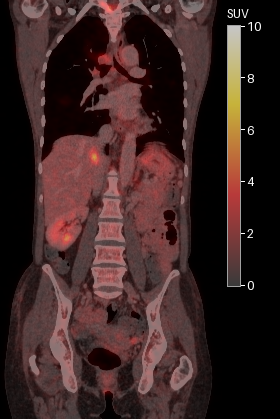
PET/CT with FDG, coronal view; PET fused with CT.
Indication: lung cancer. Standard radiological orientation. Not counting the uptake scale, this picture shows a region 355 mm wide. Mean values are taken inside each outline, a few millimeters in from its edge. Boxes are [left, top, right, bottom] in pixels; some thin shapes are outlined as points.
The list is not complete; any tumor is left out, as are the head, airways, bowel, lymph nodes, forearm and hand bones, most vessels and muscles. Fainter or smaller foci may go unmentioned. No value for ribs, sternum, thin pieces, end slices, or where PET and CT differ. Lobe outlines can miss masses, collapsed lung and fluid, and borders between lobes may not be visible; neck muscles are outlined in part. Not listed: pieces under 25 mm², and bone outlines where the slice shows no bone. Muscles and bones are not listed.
The plane lies in the middle of the trunk.
Right kidney [46, 207, 87, 249]: SUVmean 2.7. The liver is at [43, 134, 97, 223], SUVmean 1.7. The left lower lobe is at [138, 97, 183, 159] and [135, 147, 140, 153], SUVmean 0.3. Right lower lobe [41, 81, 106, 158] and [94, 94, 97, 103] and [85, 97, 90, 103] and [100, 91, 104, 92]: SUVmean 0.4. The right middle lobe is at [67, 82, 87, 85]. The left upper lobe is at [124, 16, 183, 103], SUVmean 0.3. The right upper lobe is at [46, 16, 106, 82], SUVmean 0.3. Pancreas, [141, 179, 164, 204], SUVmean 1.7. Spleen: [179, 170, 181, 176] and [178, 181, 181, 185]. Stomach [137, 145, 174, 182]: SUVmean 2.3. Left atrium, [106, 87, 134, 116], SUVmean 1.4. Aorta [119, 132, 136, 189] and [121, 46, 137, 64]: SUVmean 1.3. Left iliac vein: [123, 280, 136, 297]. The inferior vena cava is at [91, 124, 112, 195], SUVmean 1.4. Portal and splenic vein at [143, 179, 148, 182]. Pulmonary artery [130, 67, 144, 78] and [95, 78, 108, 84]: SUVmean 1.1.
Increased uptake in or close to the right kidney lies at [63, 234, 69, 240]; peak SUV 5.0 in this picture.
There is a focus of increased uptake in the lower neck, near the midline, next to the spine (peak SUV 4.3 in this picture), at [107, 4, 116, 9]. There is a focus of increased uptake in the chest, near the midline (peak SUV 3.3 in this picture), at [98, 54, 109, 61]. At the edge of a vertebra, degenerative change or muscle can take up FDG; infection, inflammation or a tumor can look the same.
There is also increased uptake at [91, 153, 96, 160] (peak SUV 5.9 in this picture).